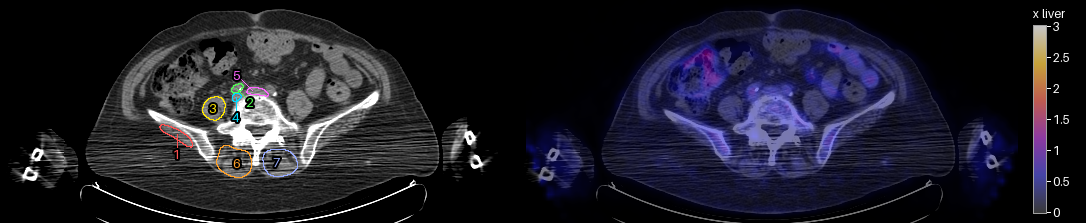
FDG PET/CT, axial view; CT on the left, PET fused with CT on the right.
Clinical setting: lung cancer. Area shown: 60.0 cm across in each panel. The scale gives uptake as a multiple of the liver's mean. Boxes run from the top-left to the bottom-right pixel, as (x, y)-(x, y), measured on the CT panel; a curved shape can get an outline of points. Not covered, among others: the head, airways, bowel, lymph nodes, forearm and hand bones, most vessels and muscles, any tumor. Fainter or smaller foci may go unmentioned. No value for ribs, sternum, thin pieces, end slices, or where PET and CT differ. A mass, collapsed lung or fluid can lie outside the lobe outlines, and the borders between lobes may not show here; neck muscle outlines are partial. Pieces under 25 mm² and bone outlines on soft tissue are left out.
Pelvic level.
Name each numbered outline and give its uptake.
1: right gluteus medius
2: right iliac artery
3: right psoas, mean uptake 0.4 times the liver's
4: right common iliac vein
5: left common iliac vein
6: right deep back muscles, mean uptake 0.3 times the liver's
7: left deep back muscles, mean uptake 0.3 times the liver's
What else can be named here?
Left common iliac artery: (266, 85)-(277, 95)
Left gluteus medius: outline (360, 110) (368, 111) (364, 121) (328, 145) (318, 148) (321, 136) (329, 127); mean uptake 0.2 times the liver's
Left psoas: (286, 91)-(310, 117); mean uptake 0.3 times the liver's
Left ilium: outline (374, 92) (378, 97) (373, 104) (341, 117) (321, 133) (314, 153) (305, 165) (300, 155) (309, 128) (356, 106); mean uptake 0.6 times the liver's
Right ilium: outline (149, 110) (182, 125) (205, 131) (213, 149) (211, 159) (204, 158) (186, 133) (154, 119); mean uptake 0.7 times the liver's
Sacrum: (278, 135)-(284, 141)
Vertebrae (parts of two levels): outline (247, 97) (266, 98) (277, 107) (285, 120) (296, 126) (284, 131) (272, 123) (246, 123) (243, 128) (257, 141) (270, 131) (275, 136) (260, 149) (256, 165) (252, 163) (254, 149) (246, 136) (240, 139) (239, 133) (232, 135) (217, 129) (233, 117) (240, 103) and (242, 137)-(248, 143); mean uptake 0.6 times the liver's